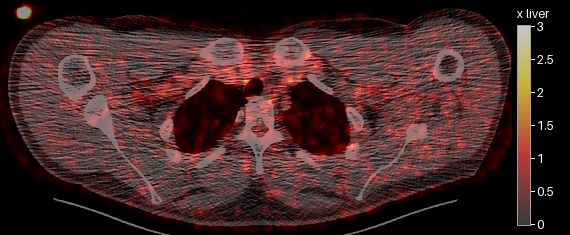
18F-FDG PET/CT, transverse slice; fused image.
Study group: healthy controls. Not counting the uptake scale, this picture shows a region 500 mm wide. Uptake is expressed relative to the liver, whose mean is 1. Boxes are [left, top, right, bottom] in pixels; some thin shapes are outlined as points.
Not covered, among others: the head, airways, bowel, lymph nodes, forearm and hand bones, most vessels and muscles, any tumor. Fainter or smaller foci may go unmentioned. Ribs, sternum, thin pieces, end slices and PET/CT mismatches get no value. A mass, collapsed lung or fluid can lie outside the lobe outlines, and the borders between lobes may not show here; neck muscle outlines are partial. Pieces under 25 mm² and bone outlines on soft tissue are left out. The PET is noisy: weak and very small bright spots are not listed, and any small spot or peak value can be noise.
Thoracic level.
Left upper lobe [282, 82, 347, 154]: mean uptake 0.3 times the liver's. Right upper lobe, [175, 82, 244, 151], mean uptake 0.3 times the liver's. Left deep back muscles [264, 147, 296, 179]: mean uptake 0.4 times the liver's. The right deep back muscles are at [221, 144, 253, 180], mean uptake 0.4 times the liver's. The left clavicle is at [274, 38, 311, 65], mean uptake 0.4 times the liver's. Right clavicle, [198, 38, 242, 63], mean uptake 0.3 times the liver's. Left humerus, [433, 49, 463, 81], mean uptake 0.2 times the liver's. Right humerus, [58, 54, 95, 103], mean uptake 0.2 times the liver's. Left scapula, outline 412,123 426,125 425,137 410,141 395,161 371,178 360,198 357,198 369,177 398,155 404,145 407,129, mean uptake 0.4 times the liver's. Right scapula, outline 96,95 106,99 119,149 147,179 160,199 158,202 152,200 142,177 108,138 85,120 84,107, mean uptake 0.3 times the liver's. The vertebra is at [237, 103, 280, 173], mean uptake 0.5 times the liver's. Right ribs: [186, 77, 208, 97] and [236, 112, 243, 119] and [160, 120, 171, 139] and [196, 146, 223, 167] and [167, 149, 180, 160]. The left ribs are at [308, 75, 331, 93] and [346, 107, 362, 130] and [346, 144, 357, 157] and [298, 151, 314, 164].
A focus of increased uptake lies beside the right arm, where the CT shows air, at [16, 6, 31, 18]; peak over 3 x liver, where the scale ends. Uptake in or beside an arm can be tracer in a vein, in tubing or on the skin.